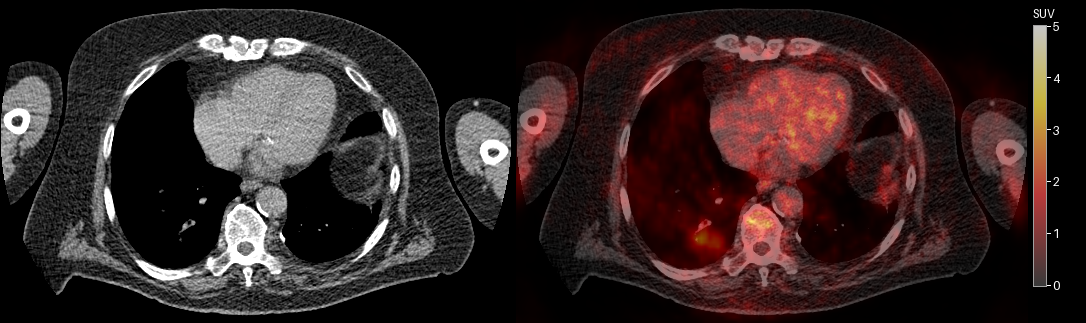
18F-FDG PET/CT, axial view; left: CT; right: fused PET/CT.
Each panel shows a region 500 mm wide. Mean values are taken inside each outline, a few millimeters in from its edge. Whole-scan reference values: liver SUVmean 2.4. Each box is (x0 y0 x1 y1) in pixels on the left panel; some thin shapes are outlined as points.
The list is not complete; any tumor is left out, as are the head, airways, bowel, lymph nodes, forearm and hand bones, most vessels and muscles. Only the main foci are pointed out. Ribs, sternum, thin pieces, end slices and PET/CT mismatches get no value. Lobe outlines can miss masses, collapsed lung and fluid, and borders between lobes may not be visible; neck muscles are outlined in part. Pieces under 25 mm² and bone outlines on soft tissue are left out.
The slice passes through the chest.
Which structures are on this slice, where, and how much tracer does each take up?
Lower lobe of the left lung, (281 154 380 261), mean SUV 0.3, well below the liver. Lower lobe of the right lung (112 125 239 267): mean SUV 0.6, well below the liver. Middle lobe of the right lung (112 62 193 150): mean SUV 0.4, well below the liver. Upper lobe of the left lung at (345 113 380 138). Heart muscle, outline 308,73 323,74 334,83 336,115 327,138 310,162 299,167 283,167 275,160 290,159 302,153 320,127 331,98 328,83 311,79 297,88 287,110 271,131 265,152 258,142 258,128 281,91, mean SUV 1.4, below the liver. Right atrium (194 99 253 167): mean SUV 1.1, below the liver. Left ventricle (266 80 330 161): mean SUV 1.8, below the liver. The right ventricle is at (218 65 303 132), mean SUV 1.4, below the liver. The aorta is at (257 187 287 215), mean SUV 1.3, below the liver. The IVC is at (223 159 240 169). Left paraspinal muscles, (254 268 299 287), mean SUV 0.4. Right paraspinal muscles (191 268 242 289): mean SUV 0.6. Left humerus (480 140 507 164): mean SUV 0.8. Right humerus (4 108 30 134): mean SUV 1.0. The sternum is at (230 40 260 60). Vertebrae (parts of two levels) (211 205 280 275) and (243 267 251 284): mean SUV 1.7. The right ribs are at (126 67 154 95) and (104 127 113 158) and (104 188 114 221) and (220 240 224 247) and (205 257 214 269) and (138 262 190 279). Left ribs at (346 68 370 92) and (383 110 394 136) and (391 167 397 192) and (352 220 387 261).